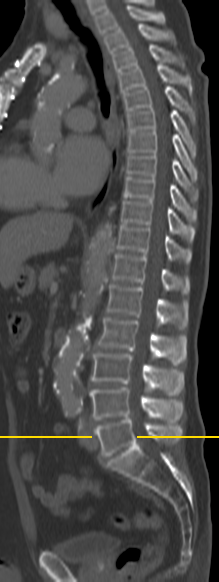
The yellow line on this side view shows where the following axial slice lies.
The line crosses the L5 vertebral body.
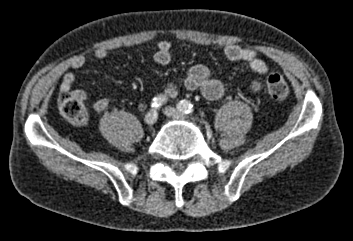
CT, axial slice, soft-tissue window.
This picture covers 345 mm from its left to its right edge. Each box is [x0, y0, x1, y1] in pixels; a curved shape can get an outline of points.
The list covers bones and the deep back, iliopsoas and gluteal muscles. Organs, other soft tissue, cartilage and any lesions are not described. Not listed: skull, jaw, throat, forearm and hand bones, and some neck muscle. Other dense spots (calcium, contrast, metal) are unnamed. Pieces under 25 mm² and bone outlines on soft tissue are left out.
| Structure | Location |
|---|---|
| L5 vertebra | [150, 121, 219, 163] and outline 165,167 176,177 181,177 188,167 193,167 201,175 201,179 188,180 183,184 183,203 179,206 173,184 167,180 153,179 |
| left ilium | outline 308,89 321,104 320,119 315,128 291,137 250,166 239,187 238,197 231,202 225,194 225,186 237,164 247,157 269,151 290,133 301,114 |
| right ilium | outline 30,114 38,115 47,133 68,151 115,166 132,189 130,202 127,205 120,202 113,181 103,171 50,146 31,143 25,133 |
| sacrum | [217, 160, 229, 173] and [125, 163, 138, 174] |
| left deep back muscles | [187, 184, 224, 214] |
| right deep back muscles | [136, 180, 173, 214] |
| left gluteus medius | outline 308,130 315,132 315,142 304,159 250,188 244,188 245,178 254,166 |
| right gluteus medius | outline 34,147 46,147 73,163 98,172 109,181 112,193 107,194 95,186 54,173 34,156 |
| left psoas | [214, 101, 250, 146] |
| left iliacus | outline 297,100 301,101 300,113 292,128 263,150 244,156 248,147 284,122 |
| right psoas | [100, 112, 141, 146] |
| right iliacus | outline 57,137 78,144 83,151 101,152 109,159 80,156 63,145 |